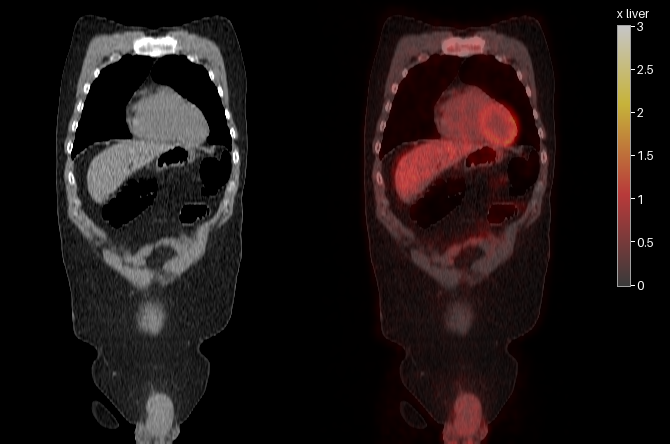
18F-FDG PET/CT, coronal reformat; CT on the left, PET fused with CT on the right.
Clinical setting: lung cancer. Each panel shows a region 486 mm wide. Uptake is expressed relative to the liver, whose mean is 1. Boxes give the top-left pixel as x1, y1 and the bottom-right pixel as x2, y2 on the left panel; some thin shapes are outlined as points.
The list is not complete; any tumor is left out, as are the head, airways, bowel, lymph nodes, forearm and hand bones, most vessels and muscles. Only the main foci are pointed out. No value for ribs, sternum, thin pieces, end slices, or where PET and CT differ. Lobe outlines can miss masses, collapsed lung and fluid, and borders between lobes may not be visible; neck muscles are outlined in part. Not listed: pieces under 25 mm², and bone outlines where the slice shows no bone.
The plane lies in the front part of the trunk.
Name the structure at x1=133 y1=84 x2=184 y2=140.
Right ventricle, mean uptake 0.6 times the liver's.
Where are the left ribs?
At x1=209 y1=72 x2=213 y2=80 and x1=218 y1=88 x2=222 y2=96 and x1=225 y1=109 x2=228 y2=118 and x1=230 y1=128 x2=234 y2=137 and x1=233 y1=150 x2=238 y2=162.
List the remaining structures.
Stomach: x1=156 y1=147 x2=195 y2=171; mean uptake 0.6 times the liver's
Sternum: x1=134 y1=38 x2=176 y2=55
Gallbladder: x1=100 y1=194 x2=108 y2=202
Right upper lobe: x1=87 y1=56 x2=151 y2=99; mean uptake 0.2 times the liver's
Right ribs: x1=111 y1=56 x2=113 y2=62 and x1=94 y1=69 x2=99 y2=77 and x1=84 y1=84 x2=89 y2=93 and x1=78 y1=103 x2=83 y2=112 and x1=73 y1=122 x2=77 y2=130 and x1=67 y1=144 x2=72 y2=152 and x1=69 y1=172 x2=73 y2=183
Left upper lobe: outline 163,56 186,56 194,66 202,66 203,69 206,69 209,80 212,81 216,88 217,96 223,109 225,124 230,134 230,149 225,143 211,143 208,140 210,137 210,122 207,121 207,116 204,115 203,109 199,105 196,105 187,96 182,96 181,93 178,93 174,87 171,87 170,83 165,83 164,80 163,83 162,80 156,80 153,77 152,69 158,59 162,59; mean uptake 0.2 times the liver's
Myocardium: outline 181,103 193,103 194,106 198,106 208,122 209,133 205,140 202,143 198,143 197,146 191,146 190,143 182,143 181,140 177,140 171,130 170,119 172,113
Right middle lobe: x1=71 y1=91 x2=132 y2=155; mean uptake 0.2 times the liver's
Liver: x1=87 y1=141 x2=172 y2=202; mean uptake on this slice 0.9 times the whole liver's mean
Left ventricle: x1=178 y1=109 x2=203 y2=140; mean uptake 0.8 times the liver's